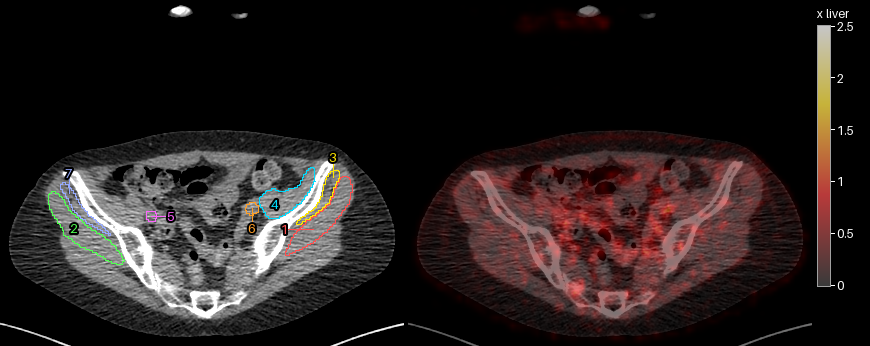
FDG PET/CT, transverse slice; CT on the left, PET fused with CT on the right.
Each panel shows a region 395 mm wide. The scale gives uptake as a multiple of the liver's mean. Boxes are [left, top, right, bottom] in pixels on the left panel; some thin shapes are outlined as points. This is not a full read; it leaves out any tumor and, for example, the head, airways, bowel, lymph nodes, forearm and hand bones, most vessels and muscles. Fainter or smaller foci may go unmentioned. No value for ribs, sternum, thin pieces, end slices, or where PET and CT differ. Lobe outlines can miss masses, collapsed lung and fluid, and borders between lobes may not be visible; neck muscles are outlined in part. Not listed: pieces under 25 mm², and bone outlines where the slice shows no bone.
Pelvic level.
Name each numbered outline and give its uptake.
1: left gluteus medius, mean uptake 0.3 times the liver's
2: right gluteus medius, mean uptake 0.3 times the liver's
3: left gluteus minimus, mean uptake 0.2 times the liver's
4: left iliopsoas, mean uptake 0.3 times the liver's
5: right iliac vein
6: left iliac vein
7: right gluteus minimus, mean uptake 0.3 times the liver's
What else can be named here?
Left iliac artery: [251, 197, 258, 203]
Right iliac artery: [145, 204, 152, 210]
Left gluteus maximus: outline 333,228 338,233 339,244 329,260 297,276 259,303 246,301 254,288 281,270 283,265 316,247; mean uptake 0.2 times the liver's
Right gluteus maximus: outline 63,236 152,291 167,309 154,309 83,272 69,258; mean uptake 0.2 times the liver's
Right iliopsoas: [88, 182, 144, 226]; mean uptake 0.3 times the liver's
Left ilium: outline 325,160 333,160 335,164 322,182 315,206 290,225 281,249 267,269 254,275 257,236 271,220 285,216 302,203; mean uptake 0.4 times the liver's
Right ilium: outline 66,170 79,174 91,198 105,213 125,227 139,230 152,253 150,266 155,273 155,287 145,286 129,266 116,234 89,215 76,188 63,175; mean uptake 0.3 times the liver's
Sacrum: outline 156,273 163,282 179,288 175,295 183,304 191,301 189,291 219,291 219,301 225,301 239,290 247,292 238,304 226,304 210,316 200,316 184,306 169,306 157,292; mean uptake 0.4 times the liver's